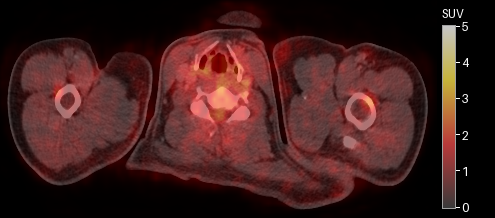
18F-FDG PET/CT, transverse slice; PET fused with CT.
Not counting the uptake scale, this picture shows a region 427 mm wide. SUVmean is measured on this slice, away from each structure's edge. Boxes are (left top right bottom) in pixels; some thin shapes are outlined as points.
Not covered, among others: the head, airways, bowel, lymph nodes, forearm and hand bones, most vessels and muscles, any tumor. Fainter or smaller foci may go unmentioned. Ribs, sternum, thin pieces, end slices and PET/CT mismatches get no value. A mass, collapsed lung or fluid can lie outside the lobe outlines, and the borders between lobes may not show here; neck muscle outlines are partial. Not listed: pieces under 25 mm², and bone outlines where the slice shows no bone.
Middle of the neck.
Outlined structures:
Left paraspinal muscles (part): (230 128 242 147)
Left humerus: (345 92 375 130); mean SUV 1.1
Right humerus: (55 84 79 117); mean SUV 0.9
Left scapula: (343 137 357 148)
Cervical vertebrae (parts of two levels): (196 87 248 107) and (198 101 205 106) and (192 104 211 120) and (229 108 249 120); mean SUV 2.2